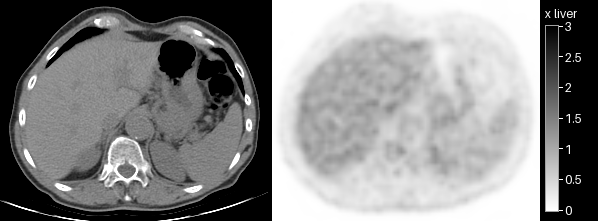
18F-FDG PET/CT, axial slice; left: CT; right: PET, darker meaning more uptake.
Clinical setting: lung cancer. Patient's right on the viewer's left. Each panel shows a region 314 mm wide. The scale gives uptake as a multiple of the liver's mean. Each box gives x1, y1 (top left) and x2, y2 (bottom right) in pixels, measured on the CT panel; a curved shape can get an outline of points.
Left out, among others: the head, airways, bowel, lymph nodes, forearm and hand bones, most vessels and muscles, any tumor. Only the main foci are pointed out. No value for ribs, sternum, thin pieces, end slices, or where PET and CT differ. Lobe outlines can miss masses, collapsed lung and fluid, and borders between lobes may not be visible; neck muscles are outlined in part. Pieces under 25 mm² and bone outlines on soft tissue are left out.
Level of the lung bases and upper abdomen.
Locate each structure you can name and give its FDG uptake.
Right adrenal gland: x1=99 y1=132 x2=106 y2=141. The left kidney is at x1=150 y1=142 x2=181 y2=177, mean uptake 1.0 times the liver's. Right kidney at x1=80 y1=153 x2=97 y2=168. The liver is at x1=26 y1=37 x2=161 y2=179, here 1.0 times the whole liver's mean. Right lower lobe: x1=48 y1=35 x2=83 y2=63. Right middle lobe: x1=76 y1=28 x2=101 y2=38. The left upper lobe is at x1=218 y1=50 x2=243 y2=91. The spleen is at x1=177 y1=103 x2=242 y2=181, mean uptake 0.8 times the liver's. Stomach x1=153 y1=39 x2=203 y2=140: mean uptake 0.6 times the liver's. Aorta x1=125 y1=114 x2=153 y2=139: mean uptake 0.7 times the liver's. Inferior vena cava: x1=102 y1=113 x2=120 y2=129. Left deep back muscles x1=132 y1=183 x2=177 y2=203: mean uptake 0.3 times the liver's. The right deep back muscles are at x1=75 y1=184 x2=123 y2=201, mean uptake 0.3 times the liver's. Vertebra x1=105 y1=137 x2=147 y2=186: mean uptake 0.8 times the liver's. Right ribs at x1=47 y1=48 x2=57 y2=59 and x1=28 y1=76 x2=35 y2=89 and x1=20 y1=110 x2=24 y2=125 and x1=24 y1=150 x2=34 y2=166 and x1=100 y1=165 x2=108 y2=179 and x1=56 y1=183 x2=70 y2=190. Left ribs: x1=235 y1=64 x2=243 y2=77 and x1=245 y1=95 x2=250 y2=105 and x1=246 y1=120 x2=251 y2=131 and x1=230 y1=154 x2=239 y2=168 and x1=147 y1=166 x2=151 y2=174 and x1=184 y1=186 x2=201 y2=192.